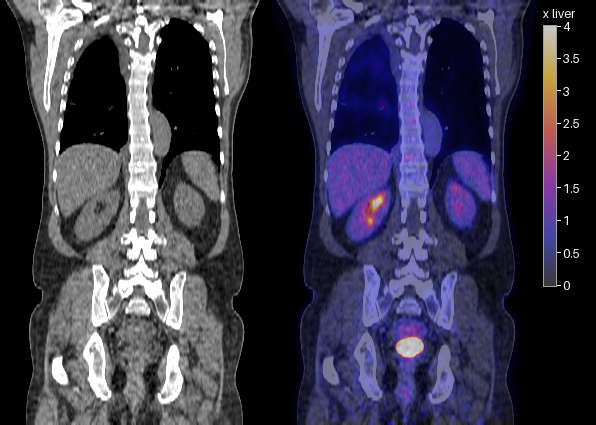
FDG PET/CT, coronal slice; CT on the left, PET fused with CT on the right.
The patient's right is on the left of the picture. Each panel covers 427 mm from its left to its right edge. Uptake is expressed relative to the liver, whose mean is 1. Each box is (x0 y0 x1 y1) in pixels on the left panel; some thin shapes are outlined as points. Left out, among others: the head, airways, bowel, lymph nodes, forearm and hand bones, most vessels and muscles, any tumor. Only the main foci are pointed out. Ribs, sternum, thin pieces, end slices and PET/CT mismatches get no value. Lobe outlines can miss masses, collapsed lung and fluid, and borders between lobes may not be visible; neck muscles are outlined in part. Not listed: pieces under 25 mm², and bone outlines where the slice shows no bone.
The plane lies in the back part of the trunk.
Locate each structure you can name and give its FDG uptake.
The left kidney is at (173 184 204 227), about 1.2 x liver. Right kidney, (75 191 119 240), about 1.4 x liver. The liver is at (57 144 120 215), here 1.1 times the whole liver's mean. The lower lobe of the left lung is at (153 50 219 183), about 0.2 x liver. Lower lobe of the right lung, (59 66 127 152), about 0.5 x liver. The upper lobe of the left lung is at (159 19 210 61), about 0.2 x liver. Upper lobe of the right lung, (74 31 122 74), about 0.7 x liver. Spleen, (181 150 218 202), about 1.1 x liver. Aorta, (150 109 171 155), about 0.8 x liver. Left paraspinal muscles (144 0 160 21) and (156 256 177 271): about 0.5 x liver. Right paraspinal muscles (116 0 134 24) and (112 259 128 274): about 0.4 x liver. Left gluteus maximus, (200 319 222 393) and (200 403 211 424), about 0.3 x liver. Right gluteus maximus: (49 319 56 336). Left gluteus medius (184 275 207 340): about 0.3 x liver. The right gluteus medius is at (56 266 92 336), about 0.3 x liver. Left psoas muscle at (158 200 170 233). Right psoas muscle (114 200 127 236): about 0.3 x liver. The left pelvic bone is at (158 344 182 402), about 0.5 x liver. The left iliac bone is at (167 272 185 327), about 0.7 x liver. Right iliac bone, acetabulum and ischium (83 331 110 399): about 0.5 x liver. Right iliac bone (92 266 108 327): about 0.7 x liver. The sacrum is at (145 284 168 321) and (105 284 132 318) and (125 300 149 315), about 0.6 x liver. The right clavicle is at (73 0 91 11). Right femur at (52 356 66 383). The right humerus is at (38 0 62 18), about 0.2 x liver. Left scapula outline 216,9 221,9 222,12 221,30 225,47 225,77 228,93 224,93 224,47 222,37 216,22 206,18 207,12 215,12: about 0.3 x liver. Right scapula outline 61,9 80,9 81,21 73,24 72,27 66,27 59,37 49,84 49,108 45,108 44,84 48,61 46,19 55,19: about 0.5 x liver. The vertebrae (parts of 17 levels) are at (137 6 142 11) and (135 16 146 24) and (145 19 160 33) and (122 25 140 36) and (147 34 153 55) and (133 37 138 46) and (131 53 151 71) and (130 69 148 83) and (128 84 146 96) and (128 97 146 111) and (129 116 148 130) and (129 131 151 146) and (129 150 155 165) and (128 169 156 183) and (128 187 155 205) and (131 209 135 221) and (149 209 154 221) and (121 228 166 258) and (127 250 130 258) and (152 250 156 258) and (127 256 152 277) and (122 275 156 286), about 0.9 x liver. Right ribs: (94 16 108 27) and (117 25 123 33) and (125 37 131 46) and (75 41 81 49) and (130 50 132 55) and (67 59 72 68) and (64 72 69 80) and (62 87 66 93) and (60 100 64 111) and (58 119 61 130) and (56 141 58 155) and (53 169 55 180) and (54 206 58 215). Left ribs at (161 19 167 27) and (194 25 203 33) and (156 37 160 43) and (210 41 214 49) and (153 53 155 58) and (212 56 216 65) and (213 69 218 80) and (213 87 218 96) and (216 106 219 115) and (218 128 221 136) and (220 153 223 161) and (222 191 223 202).
On PET there is increased uptake at (94 194 113 224), in or next to the right kidney (peak above the display maximum of 4 x liver).
Further areas of uptake in the abdomen or pelvis: (125 337 152 358); peak above the display maximum of 4 x liver.